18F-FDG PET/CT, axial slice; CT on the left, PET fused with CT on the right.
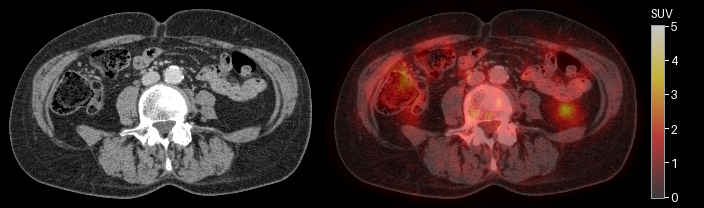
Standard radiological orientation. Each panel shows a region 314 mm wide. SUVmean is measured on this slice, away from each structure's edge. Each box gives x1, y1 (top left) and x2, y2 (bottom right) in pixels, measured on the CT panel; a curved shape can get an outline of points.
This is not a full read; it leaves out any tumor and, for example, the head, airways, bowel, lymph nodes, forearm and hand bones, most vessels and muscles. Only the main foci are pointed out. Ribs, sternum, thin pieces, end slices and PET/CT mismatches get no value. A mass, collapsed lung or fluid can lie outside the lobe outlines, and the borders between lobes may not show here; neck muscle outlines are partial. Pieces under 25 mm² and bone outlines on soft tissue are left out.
Abdominal level.
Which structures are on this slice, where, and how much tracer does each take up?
| Structure | Location | Uptake |
|---|---|---|
| aorta | x1=163 y1=66 x2=182 y2=83 | SUVmean 1.2 |
| inferior vena cava | x1=142 y1=70 x2=159 y2=85 | - |
| left deep back muscles | x1=174 y1=138 x2=230 y2=180 | SUVmean 0.5 |
| right deep back muscles | x1=100 y1=141 x2=162 y2=182 | SUVmean 0.7 |
| left psoas | x1=196 y1=90 x2=213 y2=117 | SUVmean 0.7 |
| right psoas | x1=119 y1=86 x2=138 y2=123 | SUVmean 0.8 |
| vertebrae (parts of two levels) | x1=120 y1=84 x2=192 y2=146 and x1=173 y1=132 x2=182 y2=143 and x1=148 y1=135 x2=156 y2=143 and x1=166 y1=158 x2=170 y2=170 | SUVmean 1.9 |